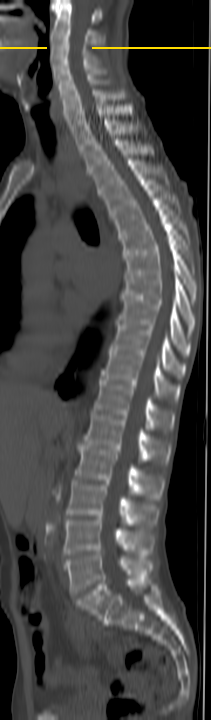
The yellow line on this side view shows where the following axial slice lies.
The line runs through the body of C3.
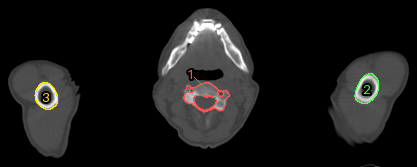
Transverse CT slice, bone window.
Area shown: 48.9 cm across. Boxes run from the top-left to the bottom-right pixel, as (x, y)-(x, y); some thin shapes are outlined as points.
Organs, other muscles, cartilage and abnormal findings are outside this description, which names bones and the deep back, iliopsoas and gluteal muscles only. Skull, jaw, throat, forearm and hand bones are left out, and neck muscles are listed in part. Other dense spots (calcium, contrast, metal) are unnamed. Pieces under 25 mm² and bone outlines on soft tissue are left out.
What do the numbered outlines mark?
1: C3 vertebra
2: left humerus
3: right humerus